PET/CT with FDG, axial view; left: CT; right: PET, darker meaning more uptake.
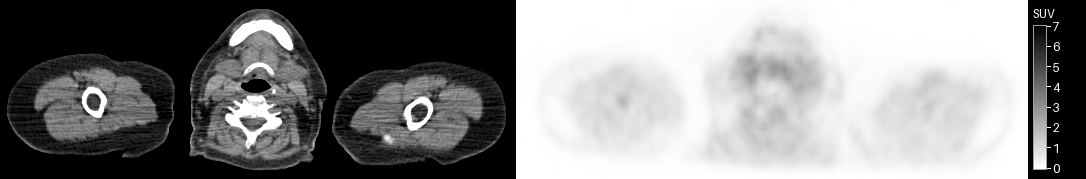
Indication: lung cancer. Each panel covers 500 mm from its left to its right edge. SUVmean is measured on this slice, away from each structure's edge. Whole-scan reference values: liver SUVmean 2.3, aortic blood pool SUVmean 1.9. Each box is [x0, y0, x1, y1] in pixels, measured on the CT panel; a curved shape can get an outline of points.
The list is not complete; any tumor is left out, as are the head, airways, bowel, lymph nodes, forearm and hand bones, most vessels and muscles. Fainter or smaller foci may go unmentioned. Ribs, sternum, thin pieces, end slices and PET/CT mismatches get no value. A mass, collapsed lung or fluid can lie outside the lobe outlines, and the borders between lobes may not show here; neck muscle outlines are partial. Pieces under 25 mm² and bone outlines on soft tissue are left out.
Level of the middle cervical spine.
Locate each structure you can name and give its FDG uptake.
| Structure | Location | Uptake |
|---|---|---|
| left deep back muscles (part) | [258, 134, 276, 148] | - |
| right deep back muscles (part) | [226, 136, 237, 145] | - |
| left humerus | [404, 97, 432, 131] | SUVmean 1.0 |
| right humerus | [82, 87, 106, 117] | SUVmean 1.0 |
| left scapula | [385, 136, 391, 141] | - |
| cervical vertebrae (parts of two levels) | [248, 96, 262, 101] and outline 235,100 238,103 245,100 254,106 264,102 273,105 267,111 269,114 279,112 274,116 280,120 279,124 263,128 254,137 253,144 246,147 246,132 226,119 226,114 232,113 229,106 235,111 240,108 | - |